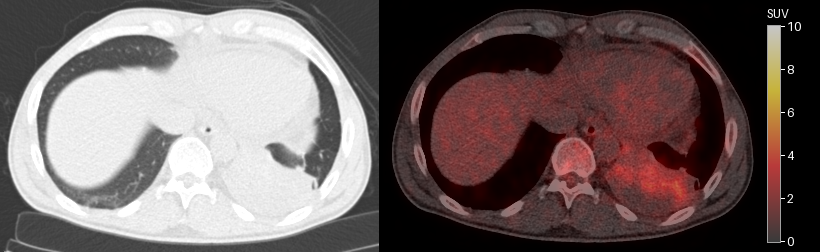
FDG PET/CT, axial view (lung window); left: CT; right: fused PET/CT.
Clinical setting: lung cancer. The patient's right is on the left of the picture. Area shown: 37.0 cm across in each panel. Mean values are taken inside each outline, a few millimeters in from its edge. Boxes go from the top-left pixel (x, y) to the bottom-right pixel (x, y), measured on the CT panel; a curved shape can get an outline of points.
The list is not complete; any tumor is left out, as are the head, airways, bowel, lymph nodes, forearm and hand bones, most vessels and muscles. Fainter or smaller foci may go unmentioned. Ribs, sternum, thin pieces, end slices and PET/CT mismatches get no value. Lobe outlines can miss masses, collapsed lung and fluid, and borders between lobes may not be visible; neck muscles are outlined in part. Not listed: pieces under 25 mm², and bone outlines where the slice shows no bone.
Lower chest and upper abdomen.
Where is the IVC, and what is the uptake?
At (154, 105) to (193, 133); mean SUV 1.0, below the liver.
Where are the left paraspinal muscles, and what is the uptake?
At (190, 197) to (240, 232); mean SUV 0.6.
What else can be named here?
Upper lobe of the left lung: (304, 136) to (339, 187) and (266, 143) to (303, 167)
Right ribs: (82, 34) to (98, 47) and (28, 83) to (41, 121) and (31, 147) to (43, 175) and (57, 196) to (86, 215) and (119, 200) to (140, 215)
Left ribs: outline (309, 44) (321, 54) (330, 69) (334, 71) (338, 84) (302, 50) (307, 49) and (342, 122) to (352, 156) and (321, 173) to (337, 198) and (233, 204) to (252, 219) and (278, 207) to (309, 224)
Middle lobe of the right lung: (87, 36) to (178, 72); mean SUV 0.3, well below the liver
Right atrium: (182, 85) to (207, 110)
Liver: (48, 73) to (152, 183); mean SUV 1.6
Right paraspinal muscles: (134, 196) to (180, 226); mean SUV 0.6
Aorta: (210, 133) to (235, 161); mean SUV 1.3, below the liver
Vertebra: (170, 137) to (212, 178) and outline (171, 179) (181, 182) (185, 188) (203, 182) (211, 191) (215, 191) (215, 201) (211, 203) (211, 197) (207, 193) (198, 192) (184, 206) (177, 190) (165, 190) (158, 198) (156, 194) (159, 188) (162, 185) (166, 187); mean SUV 2.2
Right ventricle: (193, 53) to (286, 101); mean SUV 1.1, below the liver
Lower lobe of the right lung: outline (82, 51) (123, 70) (97, 70) (79, 76) (53, 100) (47, 116) (46, 152) (57, 176) (77, 187) (101, 184) (130, 158) (148, 123) (153, 123) (164, 133) (178, 136) (170, 143) (152, 183) (130, 203) (115, 209) (82, 206) (65, 195) (45, 169) (39, 147) (36, 116) (44, 88) (64, 63); mean SUV 0.5, well below the liver
Heart muscle: outline (287, 63) (300, 68) (309, 77) (310, 90) (303, 109) (283, 126) (266, 133) (245, 132) (231, 124) (225, 116) (222, 100) (253, 74); mean SUV 1.7, similar to the liver
Left ventricle: (244, 71) to (303, 119); mean SUV 1.4, similar to the liver
Lower lobe of the left lung: (307, 62) to (340, 155); mean SUV 0.5, well below the liver
Focal uptake in the lower chest or upper abdomen, left of the midline, at (290, 182) to (298, 195): SUV up to 4.3 here.